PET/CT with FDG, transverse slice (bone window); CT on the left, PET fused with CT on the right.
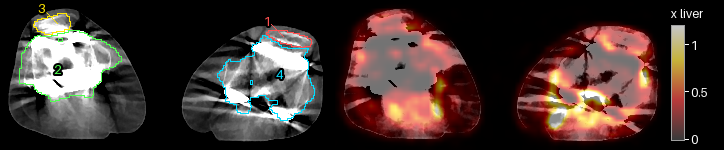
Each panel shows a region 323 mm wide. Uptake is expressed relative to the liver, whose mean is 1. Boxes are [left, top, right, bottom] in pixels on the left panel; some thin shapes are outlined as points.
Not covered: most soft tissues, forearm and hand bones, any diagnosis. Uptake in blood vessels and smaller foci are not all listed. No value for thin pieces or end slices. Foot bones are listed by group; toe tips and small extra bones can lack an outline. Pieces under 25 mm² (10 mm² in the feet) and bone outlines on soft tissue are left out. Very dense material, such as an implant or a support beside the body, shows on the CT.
At or near the knees.
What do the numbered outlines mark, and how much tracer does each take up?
1: left kneecap, about 0.2 x liver
2: right femur, about 0.1 x liver
3: right kneecap, about 0.2 x liver
4: left femur, about 0.1 x liver outside the foci
Increased uptake at the edge of the left femur covers [212, 90, 274, 128] (peak above the display maximum of 1.2 x liver). A focus of increased uptake lies at the edge of the left femur, at [305, 70, 312, 85]; peak above the display maximum of 1.2 x liver. A focus of increased uptake lies at the edge of the left femur, at [215, 72, 223, 84]; peak above the display maximum of 1.2 x liver. There is a focus of increased uptake in the left knee region, next to the left femur (up to 1.0 x liver), at [244, 113, 263, 124]. A blood vessel, other physiologic uptake, inflammation or a lesion can look like this.